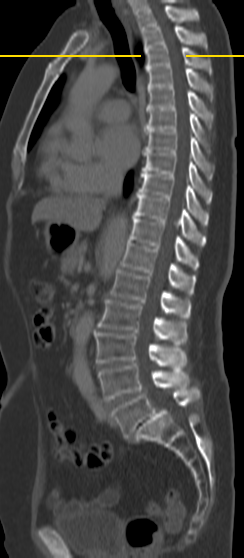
The yellow line on this side view shows where the following axial slice lies.
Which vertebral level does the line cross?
The slice is at T3.
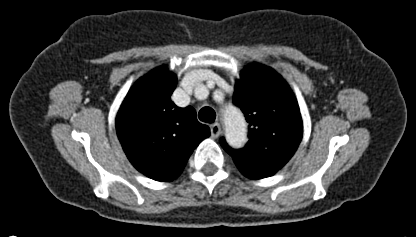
CT, axial slice, soft-tissue window.
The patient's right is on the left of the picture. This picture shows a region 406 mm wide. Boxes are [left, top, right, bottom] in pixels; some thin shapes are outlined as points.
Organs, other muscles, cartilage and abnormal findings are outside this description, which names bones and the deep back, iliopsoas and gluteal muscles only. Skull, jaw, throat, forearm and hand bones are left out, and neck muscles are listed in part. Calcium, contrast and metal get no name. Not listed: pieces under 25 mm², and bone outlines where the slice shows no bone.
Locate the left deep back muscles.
At [215, 181, 241, 199].
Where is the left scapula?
Outline 337,135 346,135 348,139 335,151 322,176 322,197 314,198 315,187 310,182 286,188 273,197 280,187 294,184 314,173 325,162 330,140.
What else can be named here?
T3 vertebra: [195, 140, 222, 168] and [192, 171, 227, 191]
Left 2nd rib: [297, 92, 310, 142]
Left 3rd rib: [255, 177, 281, 185]
Right 2nd rib: [109, 81, 131, 125]
Right 3rd rib: [137, 177, 167, 188]
Sternum: [185, 50, 235, 69]
Right deep back muscles: [178, 181, 207, 200]
Right scapula: outline 73,131 88,134 94,160 132,185 141,202 128,185 117,180 108,186 106,196 96,194 99,173 88,159 84,146 73,138